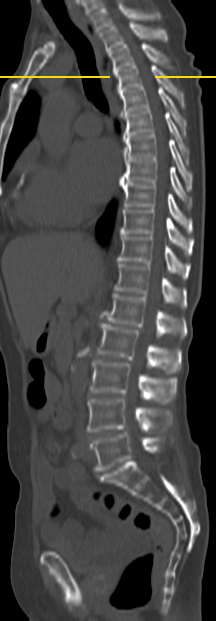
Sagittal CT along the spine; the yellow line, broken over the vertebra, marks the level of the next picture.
Level: T4.
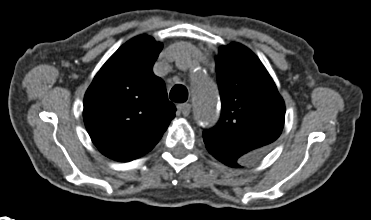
CT, axial slice, soft-tissue window.
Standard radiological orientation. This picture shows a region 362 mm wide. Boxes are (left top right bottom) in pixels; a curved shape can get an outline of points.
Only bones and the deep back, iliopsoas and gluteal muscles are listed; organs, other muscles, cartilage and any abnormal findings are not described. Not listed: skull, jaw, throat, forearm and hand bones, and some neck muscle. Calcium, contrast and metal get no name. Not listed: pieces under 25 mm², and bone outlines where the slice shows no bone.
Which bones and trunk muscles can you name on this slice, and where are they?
| Structure | Location |
|---|---|
| T4 | (167 118 194 148) and (162 152 197 171) |
| left rib 2 | (258 54 278 86) |
| left rib 3 | (285 109 292 133) |
| left rib 4 | (256 147 281 170) |
| right rib 2 | (91 41 120 77) |
| right rib 3 | (74 101 83 117) |
| right rib 4 | (78 127 92 149) |
| right rib 5 | (113 161 143 169) |
| sternum | (162 23 214 42) |
| left scapula | outline 312,132 321,132 324,138 309,146 305,162 280,185 281,194 272,198 253,197 244,201 246,193 271,188 300,165 |
| right scapula | outline 43,111 55,114 56,139 75,166 89,177 106,181 111,191 96,183 75,183 67,179 73,169 54,139 53,125 40,117 |
| left paraspinal muscles | (181 164 212 185) |
| right paraspinal muscles | (144 161 172 182) |